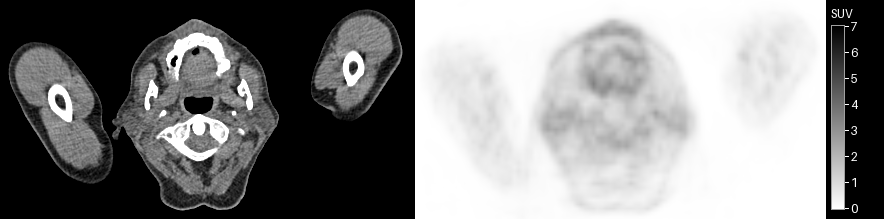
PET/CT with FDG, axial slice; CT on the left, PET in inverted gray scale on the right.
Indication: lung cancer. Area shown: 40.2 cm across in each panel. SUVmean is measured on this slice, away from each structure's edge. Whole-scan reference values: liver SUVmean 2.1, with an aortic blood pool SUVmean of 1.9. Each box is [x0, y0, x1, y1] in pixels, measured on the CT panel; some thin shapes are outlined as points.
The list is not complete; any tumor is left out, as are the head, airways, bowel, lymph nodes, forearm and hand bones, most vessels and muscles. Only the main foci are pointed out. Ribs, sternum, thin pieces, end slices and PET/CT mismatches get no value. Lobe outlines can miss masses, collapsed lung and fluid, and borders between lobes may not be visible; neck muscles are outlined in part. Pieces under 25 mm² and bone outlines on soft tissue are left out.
Level of the upper cervical spine.
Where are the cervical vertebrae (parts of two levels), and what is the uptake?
Outline 196,115 217,119 228,129 225,140 219,141 210,132 208,121 195,120 189,124 188,135 183,141 187,149 195,153 215,149 202,160 190,158 165,138 158,137 163,130 and [193, 121, 203, 134] and [238, 129, 243, 134]; SUVmean about 1.7.
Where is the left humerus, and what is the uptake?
At [343, 51, 363, 86]; SUVmean about 0.7.
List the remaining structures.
Right humerus: [48, 83, 72, 122]; SUVmean about 0.7
There is a focus of increased uptake at the level of the upper neck, right of the midline, in front of the spine (peak SUV 3.4 in this picture), at [174, 75, 197, 93].